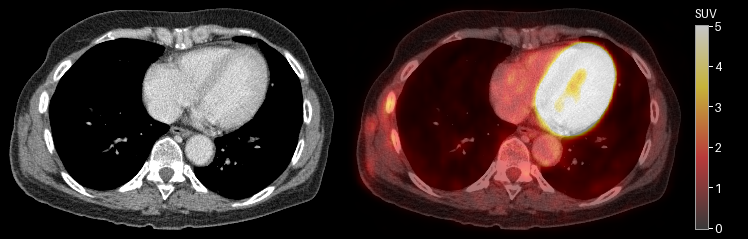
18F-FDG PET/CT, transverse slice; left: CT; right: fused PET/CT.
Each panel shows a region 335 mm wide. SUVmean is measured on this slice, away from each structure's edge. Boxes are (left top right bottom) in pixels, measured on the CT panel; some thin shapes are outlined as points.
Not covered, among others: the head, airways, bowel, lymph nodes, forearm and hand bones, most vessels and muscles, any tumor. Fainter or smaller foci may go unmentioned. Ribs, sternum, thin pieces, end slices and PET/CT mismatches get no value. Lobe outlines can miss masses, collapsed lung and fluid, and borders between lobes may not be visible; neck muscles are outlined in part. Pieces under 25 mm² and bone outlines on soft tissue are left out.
Chest.
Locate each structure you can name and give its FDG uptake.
Left lower lobe (194 111 303 198): SUVmean 0.7. Right lower lobe, (50 76 169 189), SUVmean 0.6. The right middle lobe is at (63 39 162 96), SUVmean 0.4. Left upper lobe (259 40 303 113) and (234 36 250 41): SUVmean 0.6. Myocardium outline 237,47 252,47 261,53 269,68 269,84 266,98 252,119 235,129 222,129 216,122 235,119 256,98 260,84 256,57 246,52 234,56 199,104 194,91 211,68: above SUV 5, the top of the scale. Left atrium at (199 108 213 121). Right atrium, (142 67 193 119), SUVmean 1.7. Left ventricle (200 53 259 121): above SUV 5, the top of the scale. The right ventricle is at (163 45 233 92), SUVmean 2.7. The aorta is at (185 134 212 166), SUVmean 1.8. Inferior vena cava at (160 116 178 123). Left deep back muscles, (170 188 216 210), SUVmean 0.7. Right deep back muscles, (120 187 159 209), SUVmean 0.8. Vertebrae (parts of two levels) (148 137 184 181) and (159 185 173 198): SUVmean 1.7. Right ribs at (97 33 113 41) and (54 60 70 79) and (39 93 47 112) and (45 130 52 152) and (120 163 148 190) and (62 173 89 195). Left ribs at (285 53 303 78) and (304 100 310 123) and (293 139 303 164) and (183 165 206 191) and (233 187 273 206).